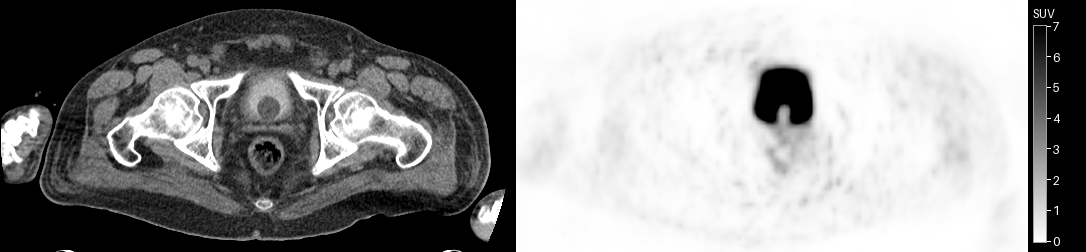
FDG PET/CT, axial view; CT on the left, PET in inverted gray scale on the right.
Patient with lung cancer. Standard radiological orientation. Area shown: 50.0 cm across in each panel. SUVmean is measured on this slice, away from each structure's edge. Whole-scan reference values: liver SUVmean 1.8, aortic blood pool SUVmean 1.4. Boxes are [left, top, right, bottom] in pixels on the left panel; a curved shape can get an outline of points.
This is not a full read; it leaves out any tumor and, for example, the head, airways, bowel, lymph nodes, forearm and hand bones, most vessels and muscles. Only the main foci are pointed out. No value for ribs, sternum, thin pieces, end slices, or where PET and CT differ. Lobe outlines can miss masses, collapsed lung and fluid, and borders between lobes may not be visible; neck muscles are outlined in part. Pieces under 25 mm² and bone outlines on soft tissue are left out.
The slice passes through the pelvis.
Anatomy and uptake:
- Urinary bladder: [250, 78, 285, 119]; peak over SUV 7, where the scale ends
- Left femoral artery: [340, 60, 351, 72]
- Right femoral artery: [188, 56, 197, 66]
- Left femoral vein: [328, 62, 340, 76]
- Right femoral vein: [198, 57, 210, 72]
- Left gluteus maximus: outline 440,154 448,156 451,165 451,178 444,187 363,190 305,215 288,216 284,213 284,208 318,183 372,171 411,173; SUVmean about 0.4
- Right gluteus maximus: outline 94,151 123,173 173,171 213,183 236,200 237,210 229,215 180,196 133,187 101,186 86,181 81,176 81,162; SUVmean about 0.3
- Right gluteus medius: [95, 123, 102, 133]
- Left iliopsoas: [357, 68, 393, 106]; SUVmean about 0.4
- Right iliopsoas: [152, 59, 185, 79]; SUVmean about 0.3
- Left hip bone around the acetabulum: outline 287,72 295,72 312,83 343,87 343,92 327,104 324,120 339,135 357,142 357,149 317,175 313,174 313,167 321,154 318,109 314,102 299,94; SUVmean about 0.1
- Right hip bone around the acetabulum: outline 241,72 244,74 237,88 215,104 211,152 217,168 212,171 175,145 175,139 194,132 209,114 206,101 190,86 198,81 228,79; SUVmean about 0.2
- Coccyx or lowest sacrum: [256, 199, 272, 209]
- Left femur: [331, 91, 431, 167]; SUVmean about 0.1
- Right femur: [107, 87, 202, 165]; SUVmean about 0.1
Increased uptake in or close to the urinary bladder lies at [237, 67, 296, 125]; peak over SUV 7, where the scale ends.